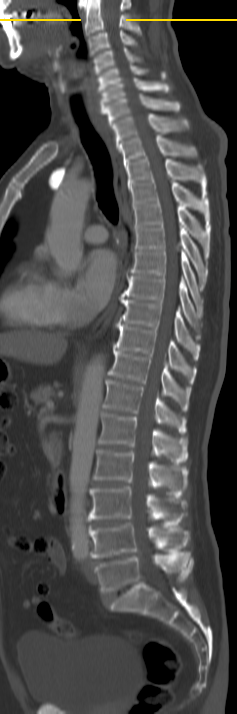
Sagittal CT along the spine; the yellow line, broken over the vertebra, marks the level of the next picture.
Level: C2.
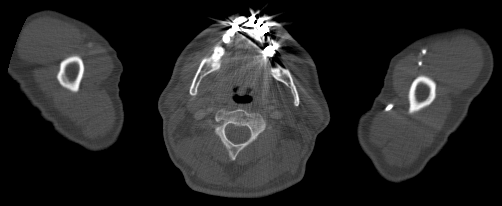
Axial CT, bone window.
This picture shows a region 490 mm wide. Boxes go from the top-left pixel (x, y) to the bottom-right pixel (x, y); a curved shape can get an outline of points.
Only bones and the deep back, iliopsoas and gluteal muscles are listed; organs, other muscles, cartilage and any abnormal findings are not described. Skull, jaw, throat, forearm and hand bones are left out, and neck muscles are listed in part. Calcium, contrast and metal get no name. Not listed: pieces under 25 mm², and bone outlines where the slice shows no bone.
Anatomy:
C2 vertebra: (215, 109) to (265, 160)
Left humerus: (408, 72) to (436, 113)
Right humerus: (57, 53) to (84, 92)